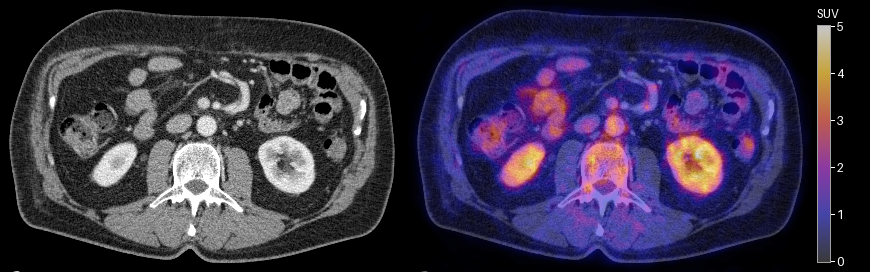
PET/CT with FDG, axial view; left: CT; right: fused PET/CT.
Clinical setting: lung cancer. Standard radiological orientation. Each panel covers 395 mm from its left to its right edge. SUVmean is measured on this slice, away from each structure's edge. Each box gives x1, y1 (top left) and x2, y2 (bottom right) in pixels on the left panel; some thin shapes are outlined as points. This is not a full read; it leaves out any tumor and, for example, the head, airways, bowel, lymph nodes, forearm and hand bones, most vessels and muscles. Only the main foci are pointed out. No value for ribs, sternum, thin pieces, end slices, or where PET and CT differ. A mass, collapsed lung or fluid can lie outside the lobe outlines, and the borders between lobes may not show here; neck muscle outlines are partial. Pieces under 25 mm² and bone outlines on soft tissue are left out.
The slice passes through the abdomen.
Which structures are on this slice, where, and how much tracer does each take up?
The left kidney is at x1=258 y1=136 x2=314 y2=193, SUVmean 3.8. The right kidney is at x1=92 y1=142 x2=137 y2=185, SUVmean 3.5. Aorta, x1=196 y1=116 x2=215 y2=135, SUVmean 2.9. The inferior vena cava is at x1=167 y1=114 x2=191 y2=132, SUVmean 1.8. Left deep back muscles x1=199 y1=208 x2=277 y2=247: SUVmean 1.1. The right deep back muscles are at x1=110 y1=205 x2=188 y2=244, SUVmean 1.1. Left psoas x1=224 y1=148 x2=251 y2=196: SUVmean 0.8. Right psoas x1=147 y1=142 x2=171 y2=190: SUVmean 0.9. Vertebrae (parts of two levels), x1=150 y1=143 x2=241 y2=213 and x1=189 y1=227 x2=194 y2=235, SUVmean 2.6.